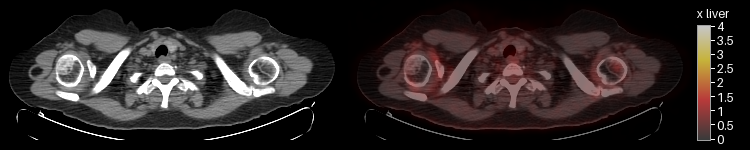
18F-FDG PET/CT, axial view; left: CT; right: fused PET/CT.
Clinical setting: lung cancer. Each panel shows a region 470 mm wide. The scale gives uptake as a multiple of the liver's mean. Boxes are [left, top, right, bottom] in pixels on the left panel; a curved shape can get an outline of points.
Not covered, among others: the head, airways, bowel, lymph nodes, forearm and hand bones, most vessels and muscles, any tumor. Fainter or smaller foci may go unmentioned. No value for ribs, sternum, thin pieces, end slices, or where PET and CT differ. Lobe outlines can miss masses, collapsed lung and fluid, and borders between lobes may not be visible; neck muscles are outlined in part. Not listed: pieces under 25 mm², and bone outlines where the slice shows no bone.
Lower neck and top of the chest.
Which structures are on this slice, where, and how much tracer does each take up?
Left thyroid lobe: [163, 39, 177, 52]. Right thyroid lobe at [150, 39, 162, 53]. Left deep back muscles [170, 89, 185, 105]: mean uptake 0.3 times the liver's. Right deep back muscles [144, 90, 161, 104]: mean uptake 0.3 times the liver's. The left clavicle is at outline 218,59 238,79 251,85 250,95 237,91 230,84 218,64. The right clavicle is at outline 125,51 127,54 108,83 96,93 92,93 94,83. The left humerus is at [249, 57, 279, 84], mean uptake 0.3 times the liver's. Right humerus, [56, 55, 83, 87], mean uptake 0.3 times the liver's. Left scapula: [252, 84, 273, 95]. The right scapula is at [57, 91, 78, 100] and [87, 62, 94, 76]. Vertebrae (parts of two levels) at [155, 63, 174, 75] and outline 174,79 178,81 169,90 166,106 163,107 161,105 163,94 160,88 154,85 152,81 167,85 and [178, 84, 186, 91] and [145, 85, 153, 93]. Right ribs: [131, 73, 141, 82] and [138, 80, 149, 93]. Left ribs: [191, 71, 201, 79] and [180, 78, 195, 89].